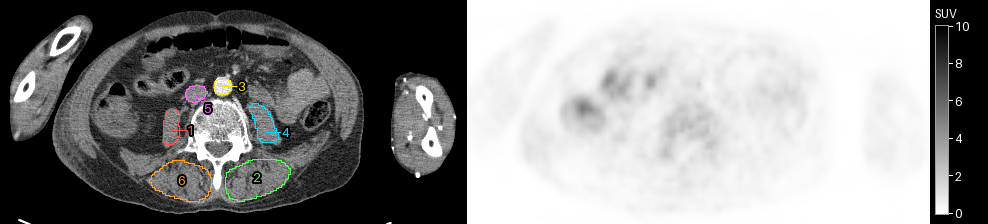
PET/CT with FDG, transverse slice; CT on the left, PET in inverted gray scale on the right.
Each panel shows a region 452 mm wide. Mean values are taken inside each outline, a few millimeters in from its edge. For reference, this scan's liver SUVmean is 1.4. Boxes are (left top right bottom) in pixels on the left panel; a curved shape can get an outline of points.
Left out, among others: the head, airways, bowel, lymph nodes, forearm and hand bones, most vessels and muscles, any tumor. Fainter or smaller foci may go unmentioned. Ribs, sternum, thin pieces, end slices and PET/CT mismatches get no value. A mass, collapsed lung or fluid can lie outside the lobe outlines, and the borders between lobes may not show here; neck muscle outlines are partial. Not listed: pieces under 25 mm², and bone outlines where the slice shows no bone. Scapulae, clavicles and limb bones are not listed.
Abdominal level.
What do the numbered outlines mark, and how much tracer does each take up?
1: right psoas, SUVmean 0.6
2: left deep back muscles, SUVmean 0.5
3: aorta, SUVmean 1.1, below the liver
4: left psoas, SUVmean 0.8
5: inferior vena cava, SUVmean 1.0, below the liver
6: right deep back muscles, SUVmean 0.5
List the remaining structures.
Vertebra: (186 100 250 188); SUVmean 1.9
There is also increased uptake at (111 102 124 114) and (139 77 145 84) (highest among them: peak SUV 5.2 in this picture), outside the named organs.